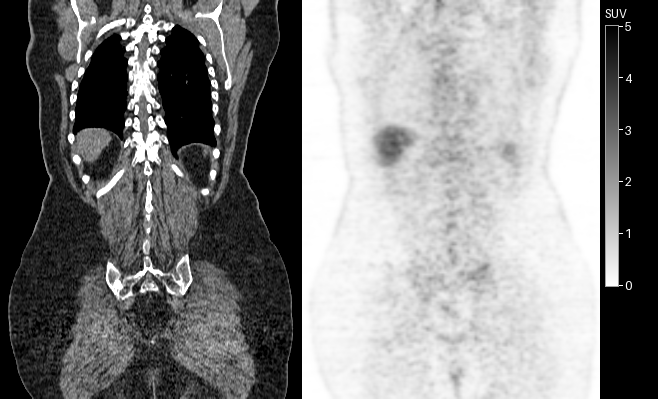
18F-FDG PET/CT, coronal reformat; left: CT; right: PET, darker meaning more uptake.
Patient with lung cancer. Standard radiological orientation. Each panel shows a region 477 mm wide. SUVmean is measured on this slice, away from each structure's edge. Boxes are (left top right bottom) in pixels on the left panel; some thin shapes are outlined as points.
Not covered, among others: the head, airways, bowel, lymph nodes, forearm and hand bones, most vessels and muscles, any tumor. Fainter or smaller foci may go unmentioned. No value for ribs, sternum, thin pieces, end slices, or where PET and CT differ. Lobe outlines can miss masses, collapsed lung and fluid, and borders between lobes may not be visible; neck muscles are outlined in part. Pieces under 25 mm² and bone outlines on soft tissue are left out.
The plane lies in the back part of the trunk.
Anatomy and uptake:
Liver: (74 127 111 162); SUVmean about 2.8
Left lower lobe: (156 49 216 153); SUVmean about 0.8, well below the liver
Right lower lobe: (73 58 127 138); SUVmean about 0.7, well below the liver
Left upper lobe: (164 24 204 63); SUVmean about 0.7, well below the liver
Right upper lobe: (88 34 125 66); SUVmean about 0.8, well below the liver
Spleen: (202 146 208 156)
Left deep back muscles: (152 163 192 267) and (151 0 166 20); SUVmean about 1.0
Right deep back muscles: (100 167 144 271) and (126 0 143 20); SUVmean about 0.8
Left gluteus maximus: (173 262 248 398); SUVmean about 0.6
Right gluteus maximus: (65 268 129 398); SUVmean about 0.6
Left ilium: (176 255 191 293); SUVmean about 1.5
Right ilium: (106 260 119 293); SUVmean about 1.2
Sacrum: outline 146,257 150,260 153,268 157,268 162,273 172,273 174,280 180,283 180,293 176,295 175,293 170,293 163,281 159,280 153,272 146,269 138,280 131,285 129,295 123,299 121,297 118,299 119,283 122,282 126,275 134,275 143,270 and (140 281 157 291); SUVmean about 1.3
Left scapula: outline 221,0 217,21 221,30 224,57 230,75 228,89 225,87 228,75 227,66 222,55 219,28 211,18 203,18 201,21 195,18 198,11 200,13 213,11; SUVmean about 0.6
Right scapula: outline 70,0 75,0 78,14 83,22 91,21 91,17 94,17 94,23 89,27 85,25 81,28 78,61 79,43 77,36 79,24
Vertebrae (parts of 16 levels): (144 4 150 12) and (143 15 152 23) and (127 19 135 27) and (136 21 164 35) and (131 32 141 42) and (149 34 155 42) and (133 47 137 61) and (146 49 149 61) and (131 62 150 76) and (131 77 151 89) and (133 90 152 102) and (147 105 150 111) and (134 107 138 113) and (133 118 138 130) and (148 118 153 128) and (130 133 143 160) and (145 133 160 160) and (154 150 160 164) and (131 152 138 166) and (142 161 152 173) and (146 182 150 196) and (145 195 151 211) and (147 214 149 220) and (143 240 149 252); SUVmean about 1.4
Right ribs: outline 121,19 124,19 124,23 109,27 106,31 95,38 101,28 103,28 106,24 110,24 114,21 120,21 and (121 32 128 38) and (126 43 132 50) and (84 51 90 61) and (128 56 132 65) and (78 69 82 76) and (129 71 132 80) and (72 82 76 91) and (129 86 132 95) and (70 94 75 104) and (128 99 133 108) and (69 112 73 121) and (125 118 131 126) and (67 135 72 143) and (124 139 129 147) and (73 155 78 164) and outline 122,169 123,171 118,179 106,192 97,198 95,193 110,184 114,179 115,174 and (81 176 87 183)
Left ribs: (165 22 172 29) and (158 36 163 40) and (199 37 204 46) and (151 45 158 53) and (206 54 211 63) and (149 56 155 66) and (208 67 214 76) and (150 71 153 80) and (212 81 216 89) and (151 86 154 95) and (212 92 216 100) and (151 99 158 108) and (213 105 216 115) and (155 116 164 126) and (215 126 219 134) and (161 137 166 141) and (214 148 219 158) and (172 163 178 173) and (211 170 216 179) and (203 189 208 194)